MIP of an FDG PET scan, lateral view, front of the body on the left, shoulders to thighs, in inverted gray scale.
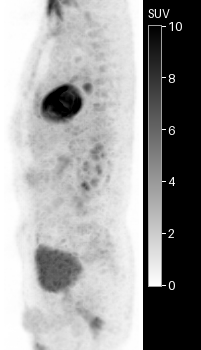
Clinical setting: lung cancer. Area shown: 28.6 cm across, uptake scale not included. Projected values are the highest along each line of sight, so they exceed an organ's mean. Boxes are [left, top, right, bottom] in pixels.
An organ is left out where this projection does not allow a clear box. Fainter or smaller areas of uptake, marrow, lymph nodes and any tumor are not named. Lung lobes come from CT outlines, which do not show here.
Heart, [30, 68, 94, 124], peak above the display maximum of SUV 10. Bladder [31, 244, 82, 296]: SUV up to 7.4 here. Kidney region [70, 136, 108, 198]: SUV up to 7.2 here.
An area of increased uptake lies at the levels from the lower neck down to the chest, covering [45, 0, 78, 38]; SUV up to 8.5 here. There is a focus of increased uptake at the level of the chest (SUV up to 7.2 here), at [81, 82, 93, 95]. A focus of increased uptake lies at the level of the lower neck or upper chest, at [83, 11, 92, 24]; SUV up to 3.5 here.
Further areas of uptake project over the abdomen or pelvis at [89, 316, 102, 329] and [58, 157, 70, 165]; brightest of these: SUV up to 6.0 here.